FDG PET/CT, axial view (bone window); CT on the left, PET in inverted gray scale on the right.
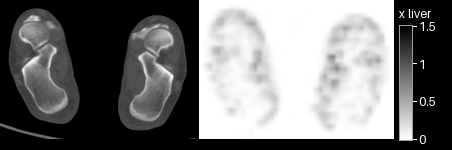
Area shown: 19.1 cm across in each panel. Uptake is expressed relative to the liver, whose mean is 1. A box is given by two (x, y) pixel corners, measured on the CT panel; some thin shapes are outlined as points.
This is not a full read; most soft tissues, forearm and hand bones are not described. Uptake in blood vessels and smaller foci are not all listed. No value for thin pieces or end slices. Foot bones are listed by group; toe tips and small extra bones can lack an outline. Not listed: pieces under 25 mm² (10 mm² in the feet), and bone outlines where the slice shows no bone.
The slice passes through the ankles or feet.
| Structure | Location | Uptake |
|---|---|---|
| left tarsal bones | (129, 24)-(176, 121) | mean uptake 0.1 times the liver's |
| right tarsal bones | (19, 15)-(67, 113) | mean uptake 0.1 times the liver's |